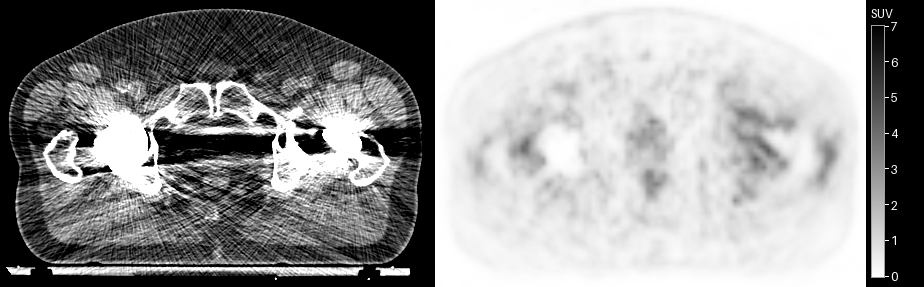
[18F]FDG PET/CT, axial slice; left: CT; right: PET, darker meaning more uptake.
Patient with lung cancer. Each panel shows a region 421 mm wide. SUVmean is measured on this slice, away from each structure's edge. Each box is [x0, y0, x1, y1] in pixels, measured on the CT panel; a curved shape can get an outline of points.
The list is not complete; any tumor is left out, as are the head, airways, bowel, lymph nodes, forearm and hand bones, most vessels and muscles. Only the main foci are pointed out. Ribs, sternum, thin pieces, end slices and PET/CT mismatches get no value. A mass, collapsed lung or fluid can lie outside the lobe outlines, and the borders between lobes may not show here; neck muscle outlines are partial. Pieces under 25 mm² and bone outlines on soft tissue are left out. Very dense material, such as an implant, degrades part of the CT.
The slice passes through the pelvis.
[{"structure": "left femoral artery", "location": "[301, 76, 312, 87]"}, {"structure": "right femoral artery", "location": "[116, 81, 131, 92]"}, {"structure": "left femoral vein", "location": "[281, 79, 300, 95]", "uptake": "SUVmean 1.8"}, {"structure": "right femoral vein", "location": "[130, 82, 144, 98]"}, {"structure": "left gluteus maximus", "location": "[244, 190, 386, 244]", "uptake": "SUVmean 0.7"}, {"structure": "right gluteus maximus", "location": "[45, 185, 194, 244]", "uptake": "SUVmean 0.6"}, {"structure": "left iliopsoas", "location": "[322, 87, 341, 107]", "uptake": "SUVmean 1.0"}, {"structure": "right iliopsoas", "location": "[92, 88, 111, 104]", "uptake": "SUVmean 0.6"}, {"structure": "left hip bone", "location": "outline 219,82 244,85 250,96 278,115 282,111 289,113 300,108 301,114 292,121 289,140 296,150 323,167 320,174 302,181 289,192 276,190 272,186 275,119 261,112 249,123 234,114 218,114 216,85", "uptake": "SUVmean 0.9"}, {"structure": "right hip bone", "location": "outline 198,82 209,87 211,112 193,114 178,127 168,120 159,120 152,128 161,170 158,173 161,179 158,194 144,195 122,186 110,165 129,158 138,147 139,136 129,127 108,120 105,117 107,110 127,110 139,118 148,118 178,97 181,84", "uptake": "SUVmean 0.8"}, {"structure": "coccyx or lowest sacrum", "location": "[210, 212, 217, 218]"}, {"structure": "left femur", "location": "[303, 121, 389, 185]", "uptake": "SUVmean 0.9"}, {"structure": "right femur", "location": "[85, 116, 152, 174] and [43, 130, 81, 183]", "uptake": "SUVmean 0.5"}]